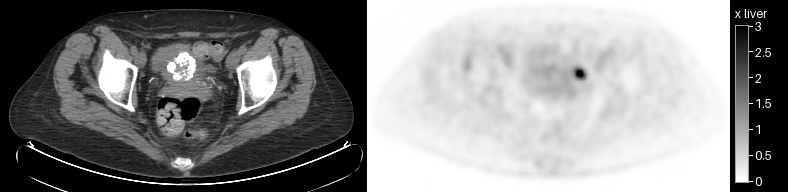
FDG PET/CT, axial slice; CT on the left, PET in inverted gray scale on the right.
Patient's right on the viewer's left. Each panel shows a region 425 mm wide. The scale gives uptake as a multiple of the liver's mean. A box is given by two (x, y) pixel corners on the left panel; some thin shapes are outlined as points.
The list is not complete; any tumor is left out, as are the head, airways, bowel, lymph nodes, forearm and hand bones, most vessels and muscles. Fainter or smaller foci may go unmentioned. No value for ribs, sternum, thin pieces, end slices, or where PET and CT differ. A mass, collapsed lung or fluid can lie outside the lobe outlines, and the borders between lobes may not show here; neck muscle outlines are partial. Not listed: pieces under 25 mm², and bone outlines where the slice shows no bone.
Pelvis.
| Structure | Location | Uptake |
|---|---|---|
| left external iliac or femoral artery | (238, 46)-(246, 54) | - |
| right external iliac or femoral artery | (131, 47)-(137, 54) | - |
| left external iliac or femoral vein | (226, 52)-(239, 68) | - |
| right external iliac or femoral vein | (135, 52)-(145, 65) | - |
| left gluteus maximus | outline (306, 95) (307, 107) (300, 117) (225, 153) (209, 154) (215, 144) (238, 127) (290, 100) | mean uptake 0.3 times the liver's |
| right gluteus maximus | outline (63, 95) (100, 106) (124, 120) (155, 145) (162, 152) (163, 158) (155, 159) (96, 129) (68, 119) (62, 111) | mean uptake 0.4 times the liver's |
| left gluteus medius | (286, 48)-(311, 99) | mean uptake 0.3 times the liver's |
| right gluteus medius | (55, 43)-(82, 97) | mean uptake 0.5 times the liver's |
| left gluteus minimus | (274, 48)-(293, 95) | mean uptake 0.3 times the liver's |
| right gluteus minimus | outline (87, 44) (90, 45) (89, 67) (102, 96) (87, 83) (80, 70) (79, 59) | mean uptake 0.4 times the liver's |
| left iliopsoas | (243, 36)-(272, 59) | mean uptake 0.4 times the liver's |
| right iliopsoas | (101, 31)-(132, 61) | mean uptake 0.5 times the liver's |
| left hip bone around the acetabulum | (237, 56)-(276, 113) | mean uptake 0.4 times the liver's |
| right ilium and acetabulum | (99, 51)-(136, 110) | mean uptake 0.5 times the liver's |
| coccyx or lowest sacrum | (173, 158)-(192, 168) | - |
| left femur | (254, 74)-(269, 90) | - |
There is also increased uptake at (208, 69)-(217, 77) (peak above 3 times the liver's mean, the top of the scale).